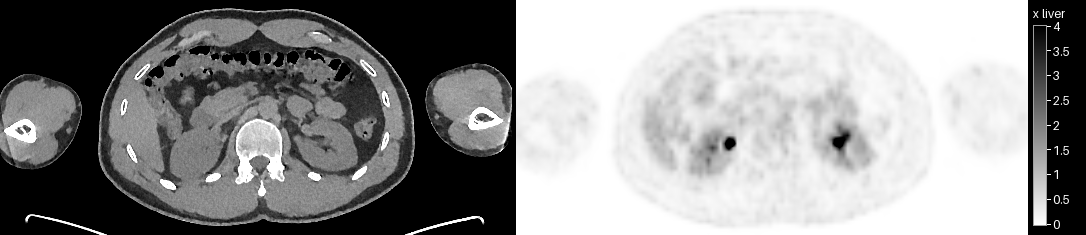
18F-FDG PET/CT, axial slice; CT on the left, PET in inverted gray scale on the right.
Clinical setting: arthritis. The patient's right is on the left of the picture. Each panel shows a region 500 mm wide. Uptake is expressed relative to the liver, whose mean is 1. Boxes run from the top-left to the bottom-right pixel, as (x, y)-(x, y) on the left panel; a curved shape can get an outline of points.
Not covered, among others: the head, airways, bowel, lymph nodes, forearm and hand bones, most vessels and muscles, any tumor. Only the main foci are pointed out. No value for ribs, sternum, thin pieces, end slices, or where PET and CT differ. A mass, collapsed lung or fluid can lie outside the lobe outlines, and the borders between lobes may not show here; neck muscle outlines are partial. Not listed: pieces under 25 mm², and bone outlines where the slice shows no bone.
Abdominal level.
Left kidney, (299, 121)-(357, 169), mean uptake 1.3 times the liver's. The right kidney is at (169, 129)-(218, 177), mean uptake 1.4 times the liver's. Liver, (127, 86)-(162, 171), here 1.0 times the whole liver's mean. Pancreas, (204, 89)-(244, 112), mean uptake 0.6 times the liver's. Aorta (258, 98)-(278, 117): mean uptake 0.8 times the liver's. The inferior vena cava is at (226, 107)-(244, 124), mean uptake 0.6 times the liver's. Left deep back muscles (269, 173)-(347, 210): mean uptake 0.2 times the liver's. The right deep back muscles are at (181, 179)-(256, 213), mean uptake 0.2 times the liver's. Right psoas: (228, 145)-(234, 160). Left humerus (468, 107)-(503, 129): mean uptake 0.1 times the liver's. Right humerus, (3, 119)-(36, 143), mean uptake 0.1 times the liver's. The vertebrae (parts of two levels) are at (236, 119)-(287, 183) and (259, 187)-(264, 195), mean uptake 0.6 times the liver's. Right ribs at (134, 65)-(148, 79) and (121, 100)-(126, 115) and (127, 145)-(136, 163) and (206, 173)-(220, 181) and (161, 179)-(176, 189). Left ribs at (361, 60)-(376, 76) and (383, 91)-(388, 107) and (381, 133)-(388, 150) and (352, 167)-(365, 180) and (308, 173)-(320, 180).
On PET there is increased uptake at (314, 125)-(334, 153), in or next to the left kidney (peak above 4 times the liver's mean, the top of the scale). On PET there is increased uptake at (191, 144)-(200, 152) and (207, 136)-(219, 150), in or next to the right kidney (highest among them: peak above 4 times the liver's mean, the top of the scale).